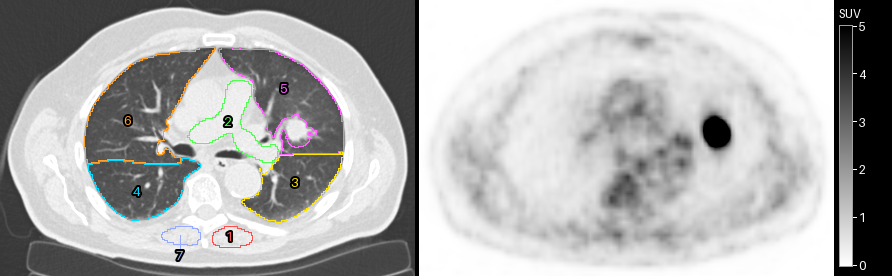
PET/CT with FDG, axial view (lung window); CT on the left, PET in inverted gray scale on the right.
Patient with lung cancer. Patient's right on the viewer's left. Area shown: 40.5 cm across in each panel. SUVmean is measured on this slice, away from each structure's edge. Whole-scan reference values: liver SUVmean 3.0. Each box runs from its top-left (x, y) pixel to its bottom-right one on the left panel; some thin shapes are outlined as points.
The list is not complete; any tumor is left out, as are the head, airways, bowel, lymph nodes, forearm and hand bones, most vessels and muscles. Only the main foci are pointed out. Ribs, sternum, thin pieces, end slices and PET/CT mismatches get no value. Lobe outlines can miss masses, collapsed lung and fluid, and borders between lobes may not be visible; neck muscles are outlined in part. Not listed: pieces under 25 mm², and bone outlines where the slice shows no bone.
Chest.
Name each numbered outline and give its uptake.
1: left deep back muscles, SUVmean about 1.6
2: pulmonary artery, SUVmean about 1.7, below the liver
3: left lower lobe, SUVmean about 0.7, well below the liver
4: right lower lobe, SUVmean about 0.6, well below the liver
5: left upper lobe, SUVmean about 0.6, well below the liver
6: right upper lobe, SUVmean about 0.5, well below the liver
7: right deep back muscles, SUVmean about 1.8
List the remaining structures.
Aorta: (224, 161) to (260, 197) and (185, 80) to (221, 114); SUVmean about 1.8, below the liver
Left scapula: outline (374, 160) (378, 162) (377, 174) (353, 195) (348, 206) (330, 217) (331, 214) (349, 202) (353, 191) (364, 185) (368, 179) (370, 165)
Right scapula: outline (48, 155) (55, 158) (58, 171) (64, 179) (66, 195) (74, 208) (84, 216) (86, 223) (65, 199) (61, 179) (44, 162) (44, 158)
Sternum: (203, 33) to (234, 45)
Vertebrae (parts of two levels): (187, 174) to (220, 211) and (182, 215) to (226, 231) and (202, 238) to (208, 247); SUVmean about 3.0
Right ribs: (79, 88) to (100, 117) and (75, 143) to (83, 168) and (87, 188) to (109, 219)
Left ribs: (324, 78) to (349, 117) and (344, 143) to (352, 176) and (312, 194) to (337, 219) and (227, 213) to (281, 233)
Focal uptake in the left lung field, in or next to the left upper lobe, at (284, 116) to (311, 148): peak over SUV 5, where the scale ends.